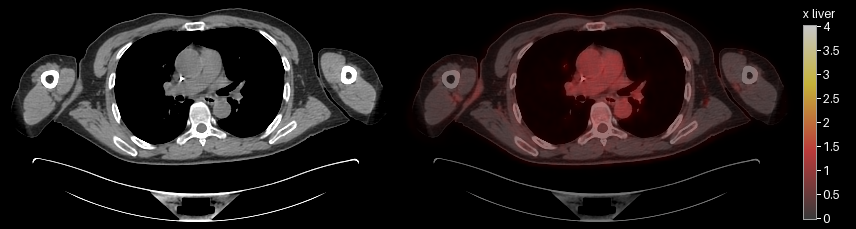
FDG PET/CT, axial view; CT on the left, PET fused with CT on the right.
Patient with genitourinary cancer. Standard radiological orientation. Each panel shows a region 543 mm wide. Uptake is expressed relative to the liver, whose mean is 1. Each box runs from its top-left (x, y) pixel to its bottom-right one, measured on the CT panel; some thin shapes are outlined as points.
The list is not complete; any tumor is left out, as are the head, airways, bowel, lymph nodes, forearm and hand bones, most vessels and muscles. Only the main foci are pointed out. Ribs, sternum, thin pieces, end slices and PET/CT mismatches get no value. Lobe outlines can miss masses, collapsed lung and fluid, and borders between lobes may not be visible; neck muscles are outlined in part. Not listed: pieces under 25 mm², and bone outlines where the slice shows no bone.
Thoracic level.
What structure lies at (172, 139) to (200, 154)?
Right deep back muscles, mean uptake 0.3 times the liver's.
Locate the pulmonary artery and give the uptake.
At (167, 48) to (221, 95) and (236, 93) to (242, 98); mean uptake 0.9 times the liver's.
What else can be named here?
Right ribs: (118, 42) to (131, 57) and (109, 73) to (114, 87) and (112, 103) to (119, 121) and (130, 136) to (152, 148)
Left deep back muscles: (206, 138) to (231, 151); mean uptake 0.3 times the liver's
Right upper lobe: (114, 32) to (198, 110); mean uptake 0.2 times the liver's
Left scapula: outline (293, 121) (295, 122) (295, 127) (293, 129) (273, 142) (270, 142) (270, 140) (281, 128)
Right humerus: (41, 70) to (58, 88); mean uptake 0.2 times the liver's
Left lower lobe: (218, 91) to (281, 136); mean uptake 0.2 times the liver's
Vertebrae (parts of two levels): (178, 103) to (224, 143) and (200, 140) to (204, 144); mean uptake 0.7 times the liver's
Right scapula: (113, 137) to (136, 155); mean uptake 0.5 times the liver's
Right lower lobe: (120, 97) to (191, 143); mean uptake 0.2 times the liver's
Left upper lobe: (194, 28) to (282, 96); mean uptake 0.1 times the liver's
Sternum: (185, 22) to (204, 30)
Aorta: (176, 49) to (199, 74) and (212, 99) to (230, 118); mean uptake 0.9 times the liver's
Left ribs: (259, 30) to (275, 44) and (282, 57) to (289, 69) and (283, 83) to (289, 100) and (261, 114) to (281, 137)
Left humerus: (341, 66) to (356, 83); mean uptake 0.2 times the liver's